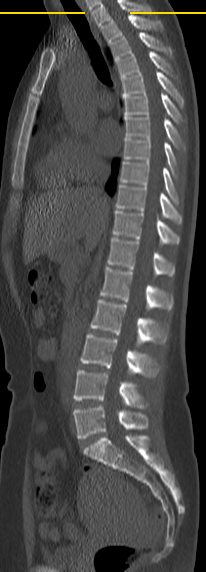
Sagittal CT along the spine; the yellow line, broken over the vertebra, marks the level of the next picture.
The line crosses the T1 vertebral body.
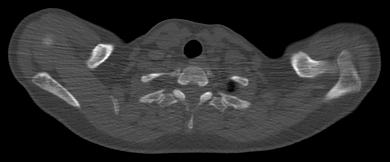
Axial CT, bone window.
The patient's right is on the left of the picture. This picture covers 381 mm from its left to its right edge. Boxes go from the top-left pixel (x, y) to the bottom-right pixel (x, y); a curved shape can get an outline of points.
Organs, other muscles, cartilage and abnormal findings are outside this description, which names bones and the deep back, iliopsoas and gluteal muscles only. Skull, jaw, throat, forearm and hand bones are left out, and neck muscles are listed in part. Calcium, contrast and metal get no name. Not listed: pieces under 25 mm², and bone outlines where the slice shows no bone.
Structures:
T1 vertebra: (178, 67) to (208, 86) and (189, 116) to (192, 128) and (198, 99) to (205, 103)
Part of T2: (158, 90) to (185, 106) and (199, 92) to (226, 111)
Left 1st rib: (231, 76) to (248, 85)
Left 2nd rib: (219, 93) to (249, 108)
Right 1st rib: (141, 73) to (160, 82)
Right 2nd rib: (139, 90) to (165, 102)
Left clavicle: (290, 52) to (336, 78)
Right clavicle: (81, 44) to (114, 68)
Right humerus: (39, 32) to (57, 54)
Left scapula: (324, 50) to (359, 101)
Right scapula: outline (43, 70) (72, 94) (79, 107) (35, 82) (34, 76) and (44, 50) to (56, 58)
Left deep back muscles: (195, 107) to (221, 129)
Right deep back muscles: (159, 106) to (185, 128)